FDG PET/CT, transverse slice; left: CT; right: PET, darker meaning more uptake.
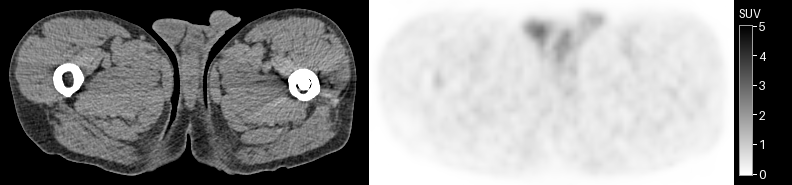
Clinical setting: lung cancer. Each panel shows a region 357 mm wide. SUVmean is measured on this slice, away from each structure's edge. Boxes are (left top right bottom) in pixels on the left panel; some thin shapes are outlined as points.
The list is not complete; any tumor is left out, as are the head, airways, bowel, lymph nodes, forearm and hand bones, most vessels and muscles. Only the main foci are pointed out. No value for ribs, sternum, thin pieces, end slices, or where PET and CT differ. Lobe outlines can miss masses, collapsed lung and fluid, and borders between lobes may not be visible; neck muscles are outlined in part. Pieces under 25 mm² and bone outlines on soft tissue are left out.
Upper thighs.
[{"structure": "left gluteus maximus", "location": "(246 111 331 161)", "uptake": "mean SUV 0.4"}, {"structure": "right gluteus maximus", "location": "(55 112 131 159)", "uptake": "mean SUV 0.4"}, {"structure": "left femur", "location": "(288 68 319 100)", "uptake": "mean SUV 0.6"}, {"structure": "right femur", "location": "(53 63 83 96)", "uptake": "mean SUV 0.6"}]